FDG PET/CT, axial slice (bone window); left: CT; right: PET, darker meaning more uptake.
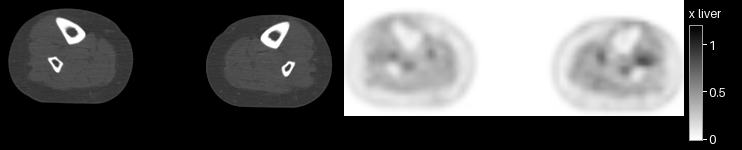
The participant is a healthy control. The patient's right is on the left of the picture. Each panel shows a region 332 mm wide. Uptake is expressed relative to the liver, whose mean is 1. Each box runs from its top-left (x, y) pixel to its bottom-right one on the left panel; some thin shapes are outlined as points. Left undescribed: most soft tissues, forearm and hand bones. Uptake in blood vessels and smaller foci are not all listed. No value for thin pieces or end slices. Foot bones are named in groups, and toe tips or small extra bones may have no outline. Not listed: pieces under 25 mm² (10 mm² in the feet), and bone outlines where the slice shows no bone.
Lower legs.
Left fibula at (281, 60) to (295, 76). Right fibula: (47, 56) to (63, 72). Left tibia, (260, 21) to (289, 49), mean uptake 0.2 times the liver's. Right tibia (55, 17) to (85, 45): mean uptake 0.2 times the liver's.